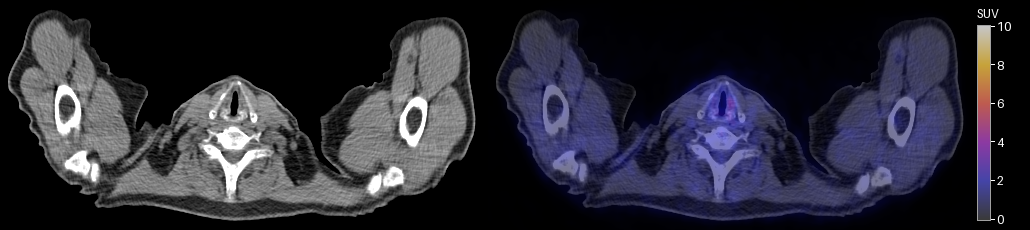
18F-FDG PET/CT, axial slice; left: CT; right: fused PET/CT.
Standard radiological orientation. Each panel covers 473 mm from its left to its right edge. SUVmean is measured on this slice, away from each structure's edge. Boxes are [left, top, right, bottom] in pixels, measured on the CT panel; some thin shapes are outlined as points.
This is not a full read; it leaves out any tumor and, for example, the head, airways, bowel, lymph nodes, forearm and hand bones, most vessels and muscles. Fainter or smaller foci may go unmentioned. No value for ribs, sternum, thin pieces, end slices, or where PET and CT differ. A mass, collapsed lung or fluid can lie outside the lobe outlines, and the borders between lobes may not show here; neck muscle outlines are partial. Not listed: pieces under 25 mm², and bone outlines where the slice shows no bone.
Lower neck.
Anatomy and uptake:
Left deep back muscles (part): [238, 173, 267, 198]; SUVmean about 1.0
Right deep back muscles (part): [191, 165, 221, 193]; SUVmean about 1.1
Left clavicle: [366, 174, 381, 194]
Right clavicle: [91, 163, 99, 181]
Left humerus: [399, 97, 426, 149]; SUVmean about 0.9
Right humerus: [55, 85, 80, 137]; SUVmean about 0.8
Left scapula: [381, 166, 403, 187]
Right scapula: [64, 151, 90, 175]; SUVmean about 1.1
Cervical vertebrae (parts of two levels): [209, 127, 259, 149] and outline 200,145 216,148 229,163 239,162 252,150 267,148 271,153 249,159 237,173 233,193 228,195 222,163 211,158 211,154; SUVmean about 1.7